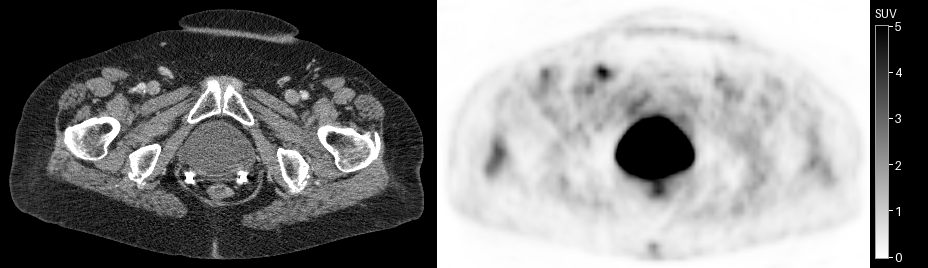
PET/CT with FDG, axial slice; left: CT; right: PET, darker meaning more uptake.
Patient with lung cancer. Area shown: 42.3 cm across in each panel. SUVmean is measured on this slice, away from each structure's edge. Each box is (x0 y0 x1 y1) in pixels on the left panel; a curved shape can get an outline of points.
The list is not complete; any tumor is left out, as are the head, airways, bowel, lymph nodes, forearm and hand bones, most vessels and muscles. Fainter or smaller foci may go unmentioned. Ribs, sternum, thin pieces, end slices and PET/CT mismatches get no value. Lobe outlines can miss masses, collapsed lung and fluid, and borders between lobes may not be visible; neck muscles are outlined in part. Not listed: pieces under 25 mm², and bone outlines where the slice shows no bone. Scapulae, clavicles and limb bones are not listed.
Pelvic level.
[{"structure": "left iliac or femoral artery", "location": "(300 90 307 99)"}, {"structure": "right iliac or femoral artery", "location": "(137 83 145 89)"}, {"structure": "left iliac or femoral vein", "location": "(286 90 297 102)"}, {"structure": "right iliac or femoral vein", "location": "(148 81 157 92)"}, {"structure": "left gluteus maximus", "location": "outline 375,167 382,170 384,185 358,202 288,225 262,229 246,225 246,217 257,210 308,190 350,180", "uptake": "SUVmean 1.0"}, {"structure": "right gluteus maximus", "location": "outline 58,158 68,158 109,177 159,190 179,201 184,211 179,216 166,216 85,188 55,173", "uptake": "SUVmean 1.0"}, {"structure": "left iliopsoas", "location": "(314 98 338 120)", "uptake": "SUVmean 1.3"}, {"structure": "right iliopsoas", "location": "(108 93 128 116)", "uptake": "SUVmean 1.2"}, {"structure": "left hip bone", "location": "(277 147 308 193) and (223 83 254 125)", "uptake": "SUVmean 0.9"}, {"structure": "right hip bone", "location": "(129 143 161 182) and (188 80 221 122)", "uptake": "SUVmean 1.2"}]
There is increased uptake at (179 116 256 183) (peak above SUV 5, the top of the scale).